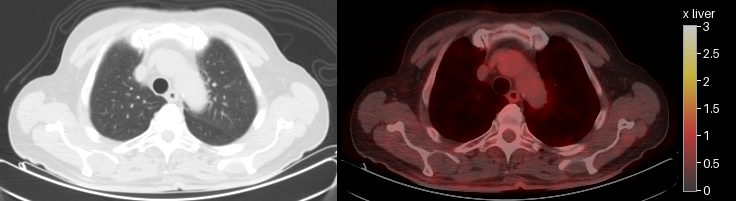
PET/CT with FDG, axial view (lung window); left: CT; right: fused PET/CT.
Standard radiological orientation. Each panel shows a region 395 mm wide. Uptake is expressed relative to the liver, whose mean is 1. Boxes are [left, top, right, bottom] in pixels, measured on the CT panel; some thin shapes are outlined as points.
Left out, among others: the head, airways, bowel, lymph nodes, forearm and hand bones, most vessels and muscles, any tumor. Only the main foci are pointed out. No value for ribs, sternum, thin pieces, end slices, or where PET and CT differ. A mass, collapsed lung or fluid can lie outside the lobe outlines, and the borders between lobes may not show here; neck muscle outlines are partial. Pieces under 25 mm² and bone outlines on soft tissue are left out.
Chest.
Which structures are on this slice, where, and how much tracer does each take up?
The left lower lobe is at [184, 114, 240, 145], mean uptake 0.3 times the liver's. The left upper lobe is at [183, 38, 256, 135], mean uptake 0.3 times the liver's. The right upper lobe is at [90, 40, 165, 140], mean uptake 0.3 times the liver's. The aorta is at [160, 53, 203, 103]. Left deep back muscles [171, 149, 195, 169]: mean uptake 0.4 times the liver's. Right deep back muscles [137, 147, 163, 169]: mean uptake 0.4 times the liver's. The left scapula is at outline 280,119 292,124 288,128 281,128 274,143 254,156 252,160 254,172 250,173 244,162 239,159 219,167 224,159 245,158 268,146 275,138 277,122. Right scapula: outline 56,122 62,124 64,135 72,145 87,151 94,149 105,151 115,160 100,152 90,153 85,159 90,174 83,173 83,162 78,152 66,144 58,131 46,128 47,125. Sternum: [143, 23, 192, 46]. Vertebrae (parts of two levels): [157, 104, 180, 120] and outline 160,124 176,125 179,137 187,141 194,151 177,147 166,159 164,152 156,145 139,150 145,140 157,133. Right ribs: outline 105,44 96,64 87,101 84,104 82,100 83,87 96,58 and outline 153,122 155,123 153,132 136,147 123,152 114,149 140,137 and [87, 128, 98, 141]. The left ribs are at [238, 52, 260, 95] and [254, 110, 264, 128] and [181, 124, 199, 147] and [214, 144, 242, 154].